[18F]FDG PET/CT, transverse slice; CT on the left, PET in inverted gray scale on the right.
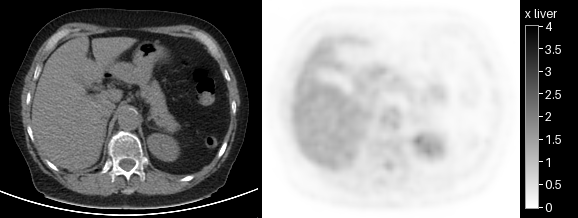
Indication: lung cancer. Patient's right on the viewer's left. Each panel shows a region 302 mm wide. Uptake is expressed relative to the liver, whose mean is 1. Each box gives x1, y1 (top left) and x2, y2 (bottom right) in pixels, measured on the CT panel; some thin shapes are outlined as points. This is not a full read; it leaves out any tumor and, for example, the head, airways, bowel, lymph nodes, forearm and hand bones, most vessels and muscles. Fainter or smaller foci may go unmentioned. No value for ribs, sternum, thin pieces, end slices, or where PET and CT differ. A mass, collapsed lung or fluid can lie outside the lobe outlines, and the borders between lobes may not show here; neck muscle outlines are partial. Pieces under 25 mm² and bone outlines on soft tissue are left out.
The slice passes through the abdomen.
[{"structure": "right adrenal", "location": "x1=104 y1=119 x2=107 y2=128"}, {"structure": "left kidney", "location": "x1=148 y1=133 x2=179 y2=161", "uptake": "about 1.3 x liver"}, {"structure": "liver", "location": "x1=32 y1=35 x2=135 y2=169 and x1=111 y1=92 x2=121 y2=101", "uptake": "mean uptake on this slice 1.0 times the whole liver's mean"}, {"structure": "pancreas", "location": "x1=140 y1=80 x2=179 y2=132", "uptake": "about 0.5 x liver"}, {"structure": "stomach with its contents", "location": "x1=114 y1=41 x2=166 y2=83", "uptake": "about 0.3 x liver"}, {"structure": "aorta", "location": "x1=118 y1=106 x2=139 y2=129", "uptake": "about 0.9 x liver"}, {"structure": "IVC", "location": "x1=99 y1=103 x2=113 y2=118"}, {"structure": "portal or splenic vein", "location": "x1=96 y1=89 x2=116 y2=100"}, {"structure": "left paraspinal muscles", "location": "x1=133 y1=175 x2=178 y2=194", "uptake": "about 0.3 x liver"}, {"structure": "right paraspinal muscles", "location": "x1=69 y1=176 x2=124 y2=193", "uptake": "about 0.4 x liver"}, {"structure": "vertebra", "location": "x1=109 y1=132 x2=144 y2=181", "uptake": "about 0.7 x liver"}, {"structure": "right ribs", "location": "x1=34 y1=67 x2=39 y2=78 and x1=27 y1=93 x2=29 y2=103 and x1=28 y1=127 x2=32 y2=139 and x1=103 y1=160 x2=111 y2=171 and x1=47 y1=161 x2=57 y2=170"}, {"structure": "left ribs", "location": "x1=225 y1=71 x2=229 y2=80 and x1=232 y1=102 x2=235 y2=112 and x1=219 y1=144 x2=226 y2=155 and x1=181 y1=176 x2=192 y2=181"}]